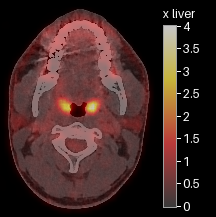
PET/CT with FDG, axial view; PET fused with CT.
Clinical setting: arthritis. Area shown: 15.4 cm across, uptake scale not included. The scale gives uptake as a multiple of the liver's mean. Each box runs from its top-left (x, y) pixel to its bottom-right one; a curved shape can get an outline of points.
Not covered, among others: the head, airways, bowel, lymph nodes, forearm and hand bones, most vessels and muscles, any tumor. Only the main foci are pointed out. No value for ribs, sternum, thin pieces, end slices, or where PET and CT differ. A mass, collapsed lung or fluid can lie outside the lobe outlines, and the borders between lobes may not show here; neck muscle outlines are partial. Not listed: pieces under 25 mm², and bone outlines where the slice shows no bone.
Level of the upper cervical spine.
Structures:
Cervical vertebra: (51, 122) to (102, 173) and (51, 128) to (59, 135); mean uptake 0.5 times the liver's
Focal uptake at the level of the upper neck, left of the midline, in front of the spine, at (84, 99) to (99, 113): peak uptake 3.8 times the liver's mean. There is a focus of increased uptake at the level of the upper neck, near the midline, in front of the spine (peak uptake 3.0 times the liver's mean), at (57, 98) to (72, 113).